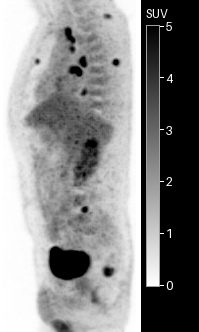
FDG PET of the trunk, maximum intensity projection, lateral view, front of the body on the left, from the shoulders to the upper thighs; darker means more uptake.
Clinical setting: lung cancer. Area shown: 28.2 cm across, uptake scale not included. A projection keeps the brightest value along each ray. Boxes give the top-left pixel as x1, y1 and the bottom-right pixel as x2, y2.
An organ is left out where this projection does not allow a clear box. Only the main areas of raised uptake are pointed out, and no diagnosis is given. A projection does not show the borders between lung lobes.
| Structure | Location | Uptake |
|---|---|---|
| heart | x1=29 y1=64 x2=84 y2=110 | SUV up to 3.7 here |
| liver | x1=20 y1=90 x2=113 y2=168 | around SUV 3.0 as projected |
| kidney region | x1=64 y1=134 x2=105 y2=189 | peak above the display maximum of SUV 5 |
There is a focus of increased uptake at the level of the chest (peak above the display maximum of SUV 5), at x1=67 y1=65 x2=83 y2=77. There is a focus of increased uptake at the level of the chest (peak above the display maximum of SUV 5), at x1=112 y1=58 x2=119 y2=65. Focal uptake at the level of the chest, at x1=63 y1=26 x2=76 y2=44: peak above the display maximum of SUV 5. There is a focus of increased uptake at the level of the chest (peak above the display maximum of SUV 5), at x1=78 y1=55 x2=87 y2=68. Focal uptake at the level of the pelvis, at x1=81 y1=206 x2=88 y2=213: peak above the display maximum of SUV 5. There is a focus of increased uptake at the level of the chest (peak above the display maximum of SUV 5), at x1=69 y1=45 x2=75 y2=53.
There is also increased uptake at x1=48 y1=245 x2=90 y2=279 and x1=103 y1=266 x2=113 y2=276 on this projection (brightest of these: peak above the display maximum of SUV 5).